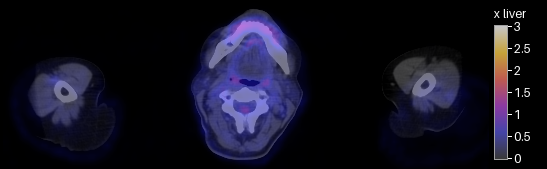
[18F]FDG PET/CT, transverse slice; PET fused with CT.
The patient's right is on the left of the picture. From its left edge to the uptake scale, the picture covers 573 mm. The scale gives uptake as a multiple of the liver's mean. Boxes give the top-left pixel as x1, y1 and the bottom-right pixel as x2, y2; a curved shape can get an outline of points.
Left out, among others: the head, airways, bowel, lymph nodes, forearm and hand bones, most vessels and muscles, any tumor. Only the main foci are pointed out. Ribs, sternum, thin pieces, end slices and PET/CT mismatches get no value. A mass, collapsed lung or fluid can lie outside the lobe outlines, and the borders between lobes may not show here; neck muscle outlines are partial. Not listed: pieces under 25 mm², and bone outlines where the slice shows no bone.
Level of the upper cervical spine.
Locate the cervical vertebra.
At x1=220 y1=88 x2=267 y2=122.
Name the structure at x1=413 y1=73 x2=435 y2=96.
Left humerus, mean uptake 0.2 times the liver's.
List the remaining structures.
Right humerus: x1=55 y1=81 x2=76 y2=102; mean uptake 0.2 times the liver's